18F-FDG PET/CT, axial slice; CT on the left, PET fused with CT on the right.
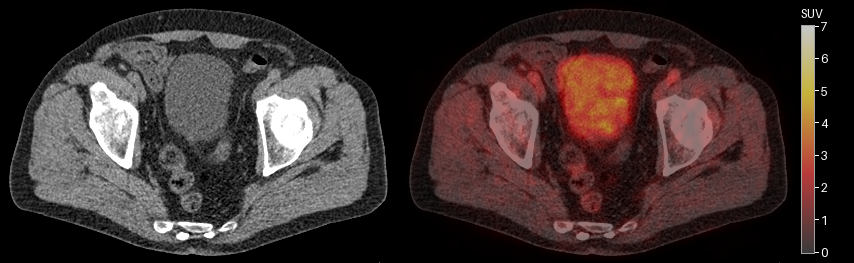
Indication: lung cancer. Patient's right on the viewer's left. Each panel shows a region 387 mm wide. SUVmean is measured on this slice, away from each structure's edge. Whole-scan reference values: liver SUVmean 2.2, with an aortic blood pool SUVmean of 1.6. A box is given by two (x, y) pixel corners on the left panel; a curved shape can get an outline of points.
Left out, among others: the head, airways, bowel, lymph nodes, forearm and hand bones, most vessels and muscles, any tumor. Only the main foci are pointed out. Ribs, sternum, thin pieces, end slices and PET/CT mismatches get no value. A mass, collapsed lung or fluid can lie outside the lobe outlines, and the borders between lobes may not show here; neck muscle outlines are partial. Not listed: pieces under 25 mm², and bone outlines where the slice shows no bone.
The slice passes through the pelvis.
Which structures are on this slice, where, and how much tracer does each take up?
| Structure | Location | Uptake |
|---|---|---|
| urinary bladder | (165, 55)-(227, 138) | peak SUV 4.3 in this picture |
| left external iliac or femoral artery | (269, 69)-(280, 80) | - |
| right external iliac or femoral artery | (127, 72)-(139, 82) | - |
| left external iliac or femoral vein | (253, 78)-(269, 97) | - |
| right external iliac or femoral vein | (137, 81)-(145, 100) | - |
| left gluteus maximus | (241, 166)-(365, 234) | SUVmean 0.6 |
| right gluteus maximus | (33, 160)-(152, 234) | SUVmean 0.6 |
| left gluteus medius | (320, 106)-(360, 171) | SUVmean 0.8 |
| right gluteus medius | (33, 100)-(82, 171) | SUVmean 0.9 |
| left gluteus minimus | (303, 98)-(340, 160) | SUVmean 0.8 |
| right gluteus minimus | outline (69, 92) (77, 98) (83, 122) (105, 156) (84, 148) (70, 131) (64, 114) (64, 98) | SUVmean 1.1 |
| left iliopsoas | (272, 69)-(328, 96) | SUVmean 0.8 |
| right iliopsoas | (78, 66)-(136, 100) | SUVmean 1.0 |
| left ilium and acetabulum | (257, 94)-(311, 176) | SUVmean 0.8 |
| right ilium and acetabulum | (90, 83)-(137, 168) | SUVmean 1.0 |
| sacrum | (177, 221)-(214, 239) and (153, 221)-(172, 231) and (218, 221)-(236, 230) | SUVmean 0.7 |
On PET there is increased uptake at (216, 99)-(222, 103), in or next to the urinary bladder (peak SUV 4.3 in this picture).